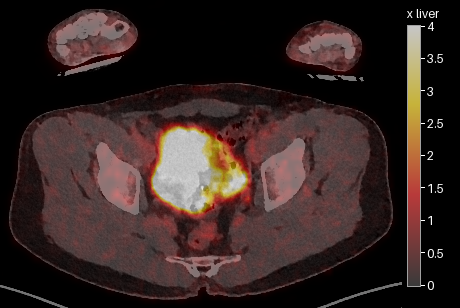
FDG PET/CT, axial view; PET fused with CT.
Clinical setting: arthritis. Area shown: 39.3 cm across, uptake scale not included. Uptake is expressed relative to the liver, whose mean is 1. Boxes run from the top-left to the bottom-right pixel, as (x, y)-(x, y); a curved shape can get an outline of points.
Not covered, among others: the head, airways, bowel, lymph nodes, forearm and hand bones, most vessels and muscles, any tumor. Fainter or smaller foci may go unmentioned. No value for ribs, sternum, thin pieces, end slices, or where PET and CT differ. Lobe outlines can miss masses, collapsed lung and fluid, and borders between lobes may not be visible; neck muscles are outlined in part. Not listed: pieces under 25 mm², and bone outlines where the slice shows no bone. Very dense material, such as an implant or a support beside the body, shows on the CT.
The slice passes through the pelvis.
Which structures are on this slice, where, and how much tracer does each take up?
Outlined structures:
Left external iliac or femoral artery: (258, 126)-(270, 139)
Right external iliac or femoral artery: (132, 131)-(142, 142)
Left external iliac or femoral vein: (246, 137)-(259, 159)
Right external iliac or femoral vein: (141, 141)-(154, 162)
Left gluteus maximus: outline (352, 197) (357, 203) (357, 219) (344, 236) (253, 279) (225, 276) (225, 272) (239, 265) (248, 252) (272, 232) (289, 224) (311, 220); mean uptake 0.3 times the liver's
Right gluteus maximus: outline (49, 195) (74, 217) (145, 241) (176, 271) (177, 279) (171, 284) (161, 284) (63, 247) (49, 233) (44, 220) (44, 206); mean uptake 0.3 times the liver's
Left gluteus medius: (291, 131)-(364, 219); mean uptake 0.3 times the liver's
Right gluteus medius: (34, 131)-(91, 217); mean uptake 0.2 times the liver's
Left gluteus minimus: outline (318, 135) (325, 140) (327, 162) (324, 173) (313, 193) (294, 203) (311, 168) (314, 138); mean uptake 0.3 times the liver's
Right gluteus minimus: outline (77, 140) (85, 144) (88, 171) (113, 210) (91, 199) (75, 177) (71, 155); mean uptake 0.2 times the liver's
Left iliopsoas: (257, 114)-(314, 154); mean uptake 0.3 times the liver's
Right iliopsoas: (86, 120)-(140, 165); mean uptake 0.3 times the liver's
Left ilium and acetabulum: (261, 139)-(304, 210); mean uptake 0.4 times the liver's
Right ilium and acetabulum: (96, 142)-(140, 215); mean uptake 0.5 times the liver's
Sacrum: (167, 256)-(240, 276)
There is increased uptake at (151, 126)-(247, 213) (peak over 4 x liver, where the scale ends).